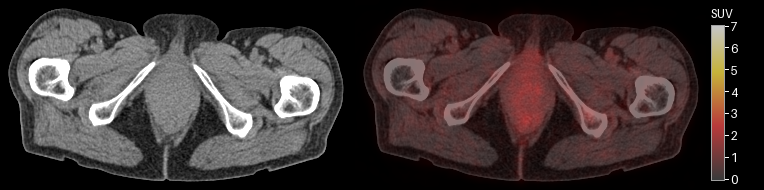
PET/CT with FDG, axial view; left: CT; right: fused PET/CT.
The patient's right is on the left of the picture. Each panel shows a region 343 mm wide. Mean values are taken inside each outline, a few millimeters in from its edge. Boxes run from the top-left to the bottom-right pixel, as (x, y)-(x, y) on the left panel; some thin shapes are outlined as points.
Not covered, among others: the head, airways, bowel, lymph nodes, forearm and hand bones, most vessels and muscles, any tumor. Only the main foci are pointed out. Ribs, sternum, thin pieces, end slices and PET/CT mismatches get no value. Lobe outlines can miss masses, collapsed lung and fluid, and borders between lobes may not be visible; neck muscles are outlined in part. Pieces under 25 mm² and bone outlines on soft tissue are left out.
Pelvic level.
The left gluteus maximus is at (194, 123)-(307, 168), SUVmean 0.5. The right gluteus maximus is at (35, 103)-(139, 163), SUVmean 0.5. Left inferior pubic (ischiopubic) ramus and ischium outline (192, 63) (207, 73) (214, 88) (234, 109) (250, 115) (251, 125) (244, 136) (229, 131) (222, 109) (192, 68): SUVmean 0.9. Right inferior pubic (ischiopubic) ramus and ischium outline (151, 63) (154, 65) (150, 71) (116, 107) (113, 119) (94, 125) (89, 117) (92, 104) (104, 103) (119, 95) (140, 70): SUVmean 0.7. Left femur, (275, 75)-(319, 117), SUVmean 0.4. Right femur, (28, 58)-(73, 100), SUVmean 0.4.